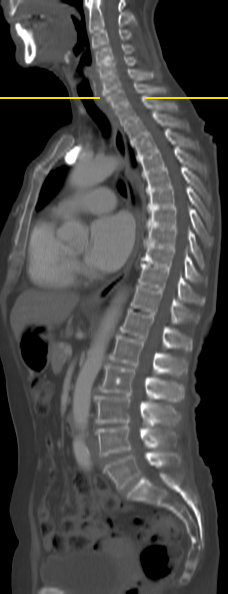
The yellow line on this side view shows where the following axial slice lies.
The line runs through the body of C7.
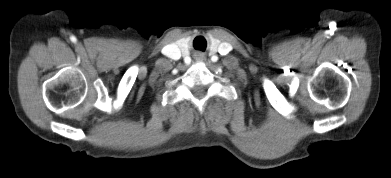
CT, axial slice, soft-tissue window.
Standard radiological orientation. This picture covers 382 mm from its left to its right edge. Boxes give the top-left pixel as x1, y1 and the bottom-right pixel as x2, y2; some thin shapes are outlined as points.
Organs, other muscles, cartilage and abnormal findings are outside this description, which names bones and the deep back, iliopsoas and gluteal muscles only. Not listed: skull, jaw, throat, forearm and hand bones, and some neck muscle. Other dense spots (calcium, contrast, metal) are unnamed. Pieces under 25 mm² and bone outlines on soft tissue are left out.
C7 vertebra at x1=180 y1=63 x2=213 y2=85 and x1=166 y1=80 x2=176 y2=87 and x1=208 y1=89 x2=216 y2=94. Part of T1 at x1=163 y1=88 x2=205 y2=108 and x1=209 y1=85 x2=236 y2=99. Left clavicle: x1=263 y1=79 x2=296 y2=116. The right clavicle is at x1=113 y1=65 x2=138 y2=108. Left humerus at x1=307 y1=62 x2=350 y2=109. The right humerus is at x1=43 y1=66 x2=87 y2=112. Left scapula at x1=314 y1=116 x2=344 y2=132 and x1=286 y1=75 x2=299 y2=103. Right scapula at x1=81 y1=81 x2=113 y2=113 and x1=51 y1=122 x2=84 y2=140. Left deep back muscles: x1=206 y1=101 x2=228 y2=128. The right deep back muscles are at x1=169 y1=103 x2=194 y2=128.